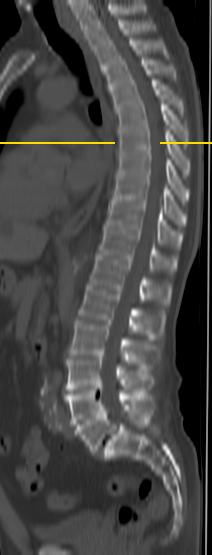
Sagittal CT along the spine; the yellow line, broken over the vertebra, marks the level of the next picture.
The line runs through the body of T7.
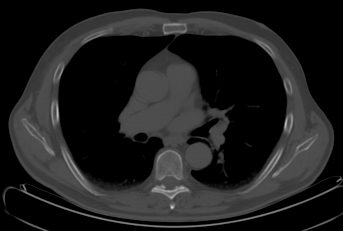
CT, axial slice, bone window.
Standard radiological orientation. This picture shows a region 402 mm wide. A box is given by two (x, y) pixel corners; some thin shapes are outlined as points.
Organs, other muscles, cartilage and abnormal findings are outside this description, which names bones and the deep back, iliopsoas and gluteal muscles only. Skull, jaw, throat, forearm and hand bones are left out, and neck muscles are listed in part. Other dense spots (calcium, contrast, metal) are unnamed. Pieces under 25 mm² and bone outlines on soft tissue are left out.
Part of T6 at (170, 202)-(174, 208). T7 vertebra: (156, 150)-(182, 179) and (152, 186)-(188, 198). Left 4th rib at (256, 40)-(275, 57). Left 5th rib: (284, 79)-(291, 95). Left 6th rib: (284, 114)-(292, 134). Left 7th rib at outline (280, 149) (282, 150) (280, 156) (267, 175) (252, 189) (241, 193) (255, 183). Right 4th rib at (82, 31)-(105, 43). Right 5th rib: (53, 64)-(62, 83). Right 6th rib: (51, 102)-(58, 127). The right 7th rib is at outline (63, 149) (65, 149) (74, 166) (89, 186) (101, 195) (96, 195) (89, 191) (75, 177) (64, 158). The sternum is at (162, 23)-(187, 34). Left scapula: outline (315, 135) (315, 140) (308, 148) (299, 152) (279, 173) (272, 176) (291, 159) (296, 148) (301, 143). Right scapula: outline (23, 119) (32, 125) (43, 137) (53, 154) (49, 153) (43, 144) (27, 130) (22, 122). Left deep back muscles: (176, 195)-(214, 209). Right deep back muscles at (128, 194)-(167, 210).